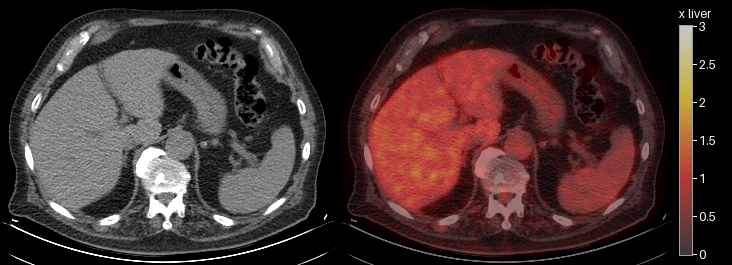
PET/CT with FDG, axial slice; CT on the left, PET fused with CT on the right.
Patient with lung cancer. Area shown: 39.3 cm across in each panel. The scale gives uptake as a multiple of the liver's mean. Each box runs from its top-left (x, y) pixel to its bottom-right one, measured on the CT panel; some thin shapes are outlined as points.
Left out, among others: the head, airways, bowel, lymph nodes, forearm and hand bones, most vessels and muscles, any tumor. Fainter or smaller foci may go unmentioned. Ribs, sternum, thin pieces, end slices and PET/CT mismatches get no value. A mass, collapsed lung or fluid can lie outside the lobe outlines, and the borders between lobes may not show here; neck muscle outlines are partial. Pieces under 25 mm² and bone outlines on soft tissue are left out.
The slice passes through the abdomen.
Anatomy and uptake:
Right adrenal: (122, 152) to (126, 165)
Liver: (30, 48) to (178, 209); mean uptake on this slice 1.1 times the whole liver's mean
Spleen: (218, 128) to (294, 213); about 0.7 x liver
Stomach with its contents: (163, 61) to (226, 134); about 0.6 x liver
Aorta: (166, 132) to (193, 159); about 0.8 x liver
IVC: (124, 138) to (139, 149)
Portal or splenic vein: (231, 142) to (253, 161) and (120, 114) to (126, 123)
Left paraspinal muscles: (173, 212) to (213, 234); about 0.3 x liver
Right paraspinal muscles: (118, 213) to (161, 235); about 0.3 x liver
Vertebrae (parts of two levels): (138, 152) to (155, 175) and (157, 176) to (161, 182) and (171, 183) to (184, 216) and (147, 196) to (157, 217) and (154, 204) to (178, 228)
Right ribs: (31, 94) to (40, 110) and (25, 146) to (32, 169) and (50, 202) to (72, 218) and (99, 215) to (118, 224)
Left ribs: (297, 100) to (304, 114) and (303, 143) to (309, 159) and (265, 198) to (284, 214) and (214, 215) to (234, 225)